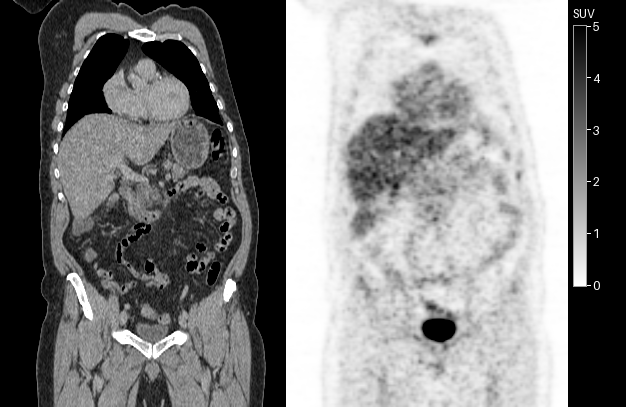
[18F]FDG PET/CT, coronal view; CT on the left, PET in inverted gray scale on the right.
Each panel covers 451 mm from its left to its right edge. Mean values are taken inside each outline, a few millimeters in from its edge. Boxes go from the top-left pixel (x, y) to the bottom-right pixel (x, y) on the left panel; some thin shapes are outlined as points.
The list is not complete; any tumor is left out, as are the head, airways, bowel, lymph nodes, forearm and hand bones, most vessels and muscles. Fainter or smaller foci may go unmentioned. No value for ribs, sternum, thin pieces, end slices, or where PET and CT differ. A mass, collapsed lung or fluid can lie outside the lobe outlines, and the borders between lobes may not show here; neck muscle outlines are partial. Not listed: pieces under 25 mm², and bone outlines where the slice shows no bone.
The plane lies in the middle of the trunk.
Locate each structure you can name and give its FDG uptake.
Outlined structures:
- Bladder: (136, 323) to (167, 340); peak above the display maximum of SUV 5
- Liver: (58, 114) to (176, 218); mean SUV 3.0
- Lower lobe of the left lung: (196, 109) to (221, 123)
- Lower lobe of the right lung: outline (78, 114) (83, 115) (81, 115) (72, 125) (70, 125) (63, 132) (63, 129) (65, 128) (65, 124) (67, 123) (68, 118) (71, 118) (72, 116) (77, 116)
- Middle lobe of the right lung: (67, 77) to (111, 119); mean SUV 0.5
- Upper lobe of the left lung: outline (150, 41) (156, 41) (157, 43) (179, 41) (182, 43) (194, 56) (207, 81) (210, 95) (217, 108) (201, 108) (195, 112) (191, 104) (189, 88) (186, 84) (150, 55) (143, 52) (144, 43) (149, 43); mean SUV 0.5
- Upper lobe of the right lung: (75, 34) to (127, 83); mean SUV 0.5
- Pancreas: (134, 184) to (158, 205) and (163, 161) to (186, 179); mean SUV 1.9
- Stomach with its contents: (170, 120) to (208, 168); mean SUV 1.3
- Heart muscle: outline (154, 77) (175, 77) (185, 84) (188, 88) (189, 102) (188, 110) (184, 115) (172, 121) (156, 121) (149, 117) (142, 102) (142, 94) (148, 96) (156, 111) (166, 116) (179, 113) (184, 104) (184, 94) (177, 83) (164, 82) (157, 85) (155, 89) (148, 89) (147, 84); mean SUV 1.7
- Right atrium: (102, 71) to (137, 119); mean SUV 2.2
- Left ventricle: (142, 83) to (183, 115); mean SUV 2.3
- Right ventricle: (132, 92) to (146, 117)
- Aorta: (128, 75) to (142, 89)
- Left iliac artery: (182, 309) to (186, 318) and (183, 285) to (186, 295)
- Right iliac artery: (125, 304) to (128, 308)
- Left iliac or femoral vein: (178, 315) to (186, 327)
- Right iliac or femoral vein: (119, 309) to (127, 323); mean SUV 1.5
- Portal or splenic vein: (119, 165) to (147, 183) and (165, 174) to (170, 181); mean SUV 1.9
- Right ventricular outflow tract where it becomes the main pulmonary artery: (135, 60) to (153, 80); mean SUV 1.8
- Right gluteus minimus: (69, 289) to (77, 316); mean SUV 1.0
- Left iliopsoas muscle: (187, 283) to (224, 367); mean SUV 1.0
- Right iliopsoas muscle: (84, 283) to (117, 331) and (79, 345) to (101, 368); mean SUV 1.0
- Left pubis: (153, 330) to (186, 357); mean SUV 1.9
- Left iliac bone: (224, 278) to (235, 301); mean SUV 1.7
- Right pubis: (112, 330) to (150, 357); mean SUV 1.9
- Right iliac bone: outline (71, 272) (75, 272) (80, 278) (91, 309) (91, 320) (85, 316) (76, 289) (67, 278) (67, 274); mean SUV 1.8
- Sternum: (129, 28) to (154, 42)
- Right ribs: (96, 32) to (104, 38) and (84, 51) to (88, 57) and (74, 68) to (78, 74) and (67, 84) to (72, 93) and (63, 103) to (66, 110) and (58, 122) to (62, 130) and (53, 144) to (57, 153) and (55, 169) to (58, 177) and (58, 193) to (62, 198)
- Left ribs: (189, 47) to (195, 55) and (200, 64) to (205, 72) and (209, 83) to (213, 91) and (217, 99) to (221, 108) and (227, 122) to (232, 130) and (233, 148) to (235, 157) and (231, 169) to (235, 177)